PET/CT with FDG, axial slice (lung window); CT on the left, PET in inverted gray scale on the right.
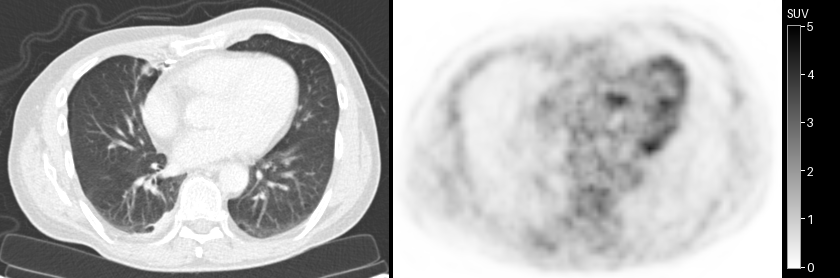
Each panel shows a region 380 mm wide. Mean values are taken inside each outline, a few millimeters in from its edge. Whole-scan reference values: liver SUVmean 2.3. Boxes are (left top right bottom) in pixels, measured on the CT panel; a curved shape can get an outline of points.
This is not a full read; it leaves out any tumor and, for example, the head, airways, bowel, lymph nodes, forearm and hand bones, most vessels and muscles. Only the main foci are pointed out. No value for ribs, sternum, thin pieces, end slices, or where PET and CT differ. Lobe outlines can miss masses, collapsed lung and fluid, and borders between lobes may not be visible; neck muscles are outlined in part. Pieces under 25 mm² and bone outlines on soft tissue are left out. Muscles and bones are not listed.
Chest.
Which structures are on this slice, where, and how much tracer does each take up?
Structures:
Left lower lobe: (228 137 334 239); SUVmean 0.6, well below the liver
Right lower lobe: (85 152 185 237); SUVmean 0.8, well below the liver
Right middle lobe: (68 55 161 176); SUVmean 0.5, well below the liver
Left upper lobe: outline 257,33 270,33 282,40 313,47 327,61 339,109 334,137 305,136 275,145 291,125 299,99 299,83 291,64 281,57 265,52 226,49; SUVmean 0.4, well below the liver
Right upper lobe: (75 164 105 192)
Myocardium: outline 263,57 278,57 290,64 296,75 296,97 287,122 274,139 264,148 248,151 245,144 262,135 279,114 286,92 282,72 274,66 260,66 233,105 218,102 215,97 252,61; SUVmean 2.5, similar to the liver
Left atrium: (174 123 244 165); SUVmean 1.7, below the liver
Right atrium: (142 81 181 137); SUVmean 1.5, below the liver
Left ventricle: (212 66 285 143); SUVmean 2.0, similar to the liver
Right ventricle: (178 55 254 96); SUVmean 1.5, below the liver
Aorta: (220 164 247 192) and (185 98 208 125); SUVmean 1.8, below the liver